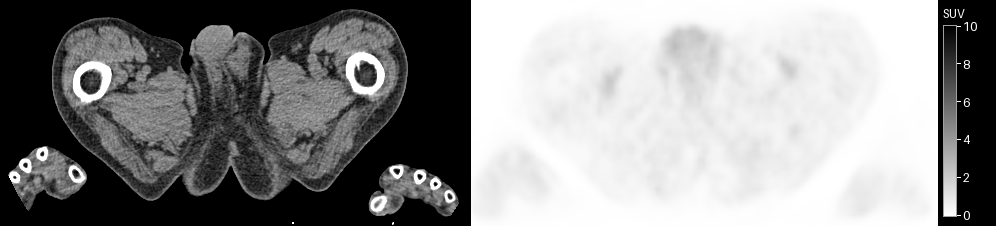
[18F]FDG PET/CT, transverse slice; CT on the left, PET in inverted gray scale on the right.
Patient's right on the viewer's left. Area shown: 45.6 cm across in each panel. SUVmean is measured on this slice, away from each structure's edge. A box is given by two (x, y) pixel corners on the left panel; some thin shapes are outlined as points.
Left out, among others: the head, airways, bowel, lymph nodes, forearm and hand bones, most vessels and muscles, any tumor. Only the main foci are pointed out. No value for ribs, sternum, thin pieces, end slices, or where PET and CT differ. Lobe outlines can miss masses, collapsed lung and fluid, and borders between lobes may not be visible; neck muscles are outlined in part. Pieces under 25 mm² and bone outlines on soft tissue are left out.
Upper thighs.
Structures:
Left gluteus maximus: outline (357, 108) (365, 109) (367, 116) (356, 129) (352, 141) (332, 165) (319, 173) (309, 173) (306, 168) (308, 160) (325, 144) (342, 118); SUVmean about 0.6
Right gluteus maximus: outline (96, 118) (107, 123) (121, 138) (147, 169) (147, 178) (140, 176) (106, 147) (92, 128); SUVmean about 0.4
Left femur: (346, 51)-(384, 94); SUVmean about 0.6
Right femur: (73, 60)-(110, 102); SUVmean about 0.4